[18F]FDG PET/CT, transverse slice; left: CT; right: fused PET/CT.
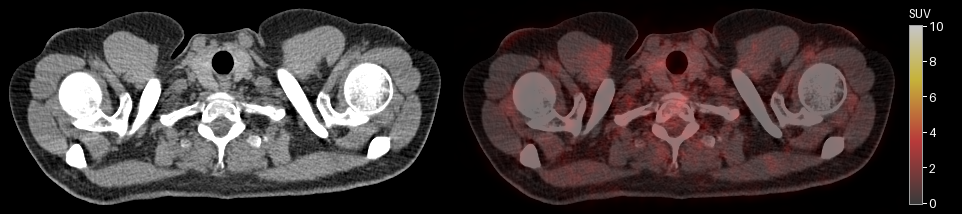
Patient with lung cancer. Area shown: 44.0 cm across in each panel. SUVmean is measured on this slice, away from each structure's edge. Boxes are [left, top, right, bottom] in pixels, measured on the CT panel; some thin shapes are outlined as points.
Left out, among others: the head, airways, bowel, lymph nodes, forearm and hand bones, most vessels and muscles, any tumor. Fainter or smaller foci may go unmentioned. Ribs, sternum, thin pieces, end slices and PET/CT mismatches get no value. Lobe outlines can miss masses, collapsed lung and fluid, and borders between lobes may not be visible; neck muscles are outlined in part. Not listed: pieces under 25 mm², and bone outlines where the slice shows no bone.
Level of the thoracic inlet.
Outlined structures:
- Left lobe of the thyroid: [231, 49, 250, 81]; mean SUV 1.3
- Right lobe of the thyroid: [193, 51, 214, 87]; mean SUV 1.6
- Left paraspinal muscles: [226, 138, 259, 168]; mean SUV 1.0
- Right paraspinal muscles: [183, 137, 213, 167]; mean SUV 1.1
- Left clavicle: outline 280,68 292,76 307,106 329,132 328,136 318,135 305,121 300,108 278,78; mean SUV 0.4
- Right clavicle: outline 152,79 159,81 158,96 140,126 127,134 137,116 144,91; mean SUV 0.5
- Left humerus: [344, 63, 392, 116]; mean SUV 0.4
- Right humerus: [59, 72, 101, 118]; mean SUV 0.4
- Left scapula: [317, 95, 372, 131] and [368, 137, 389, 158]; mean SUV 0.5
- Right scapula: [70, 95, 130, 137] and [66, 144, 85, 168]; mean SUV 0.7
- Vertebrae (parts of three levels): [208, 92, 232, 99] and outline 214,101 235,106 244,125 225,143 222,168 217,168 219,148 212,139 200,133 199,126 205,126 221,138 239,121 217,116 203,122 203,111 and [248, 135, 259, 145]; mean SUV 1.8
- Right rib: outline 201,104 200,109 180,117 173,124 166,125 162,122 163,115
- Left rib: [239, 104, 284, 119]